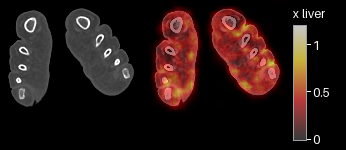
18F-FDG PET/CT, axial view (bone window); left: CT; right: fused PET/CT.
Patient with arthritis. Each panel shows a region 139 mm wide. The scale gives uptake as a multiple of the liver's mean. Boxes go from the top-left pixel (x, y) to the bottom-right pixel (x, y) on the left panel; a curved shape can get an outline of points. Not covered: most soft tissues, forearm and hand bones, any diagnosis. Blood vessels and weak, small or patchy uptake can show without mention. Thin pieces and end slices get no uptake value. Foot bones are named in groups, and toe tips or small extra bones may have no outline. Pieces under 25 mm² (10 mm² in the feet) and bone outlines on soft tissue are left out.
Ankle or foot level.
Left toe bones at (77, 16) to (90, 30) and (95, 34) to (103, 49) and (103, 48) to (111, 59) and (123, 68) to (128, 78) and (114, 59) to (119, 66). Right toe bones at (25, 17) to (36, 33) and (20, 47) to (30, 56) and (18, 88) to (24, 98) and (18, 65) to (27, 70) and (17, 77) to (21, 83).